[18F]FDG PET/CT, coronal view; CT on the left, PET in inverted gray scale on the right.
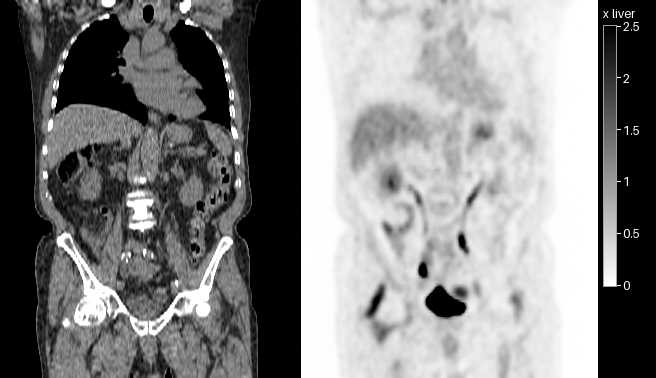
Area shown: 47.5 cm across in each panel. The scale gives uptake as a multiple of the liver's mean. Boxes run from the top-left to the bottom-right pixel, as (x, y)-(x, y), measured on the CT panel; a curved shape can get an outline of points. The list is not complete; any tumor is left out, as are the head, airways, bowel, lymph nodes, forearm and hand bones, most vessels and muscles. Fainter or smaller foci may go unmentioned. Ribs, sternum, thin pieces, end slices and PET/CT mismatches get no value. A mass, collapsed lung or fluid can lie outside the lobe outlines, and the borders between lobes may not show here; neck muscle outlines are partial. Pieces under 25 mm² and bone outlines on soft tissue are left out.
The plane lies in the middle of the trunk.
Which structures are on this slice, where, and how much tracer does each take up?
On this slice:
- Left adrenal gland: (164, 144)-(172, 155)
- Right adrenal gland: (115, 147)-(121, 149)
- Urinary bladder: (126, 297)-(161, 318); peak above 2.5 times the liver's mean, the top of the scale
- Left kidney: (178, 169)-(203, 208); mean uptake 0.7 times the liver's
- Right kidney: (78, 169)-(100, 199); mean uptake 1.3 times the liver's
- Liver: (48, 103)-(130, 168) and (132, 122)-(140, 136); mean uptake on this slice 1.1 times the whole liver's mean
- Left lower lobe: (200, 100)-(229, 127) and (169, 116)-(173, 121)
- Right lower lobe: (56, 87)-(146, 124); mean uptake 0.3 times the liver's
- Right middle lobe: (59, 69)-(128, 93); mean uptake 0.3 times the liver's
- Left upper lobe: (170, 22)-(227, 108); mean uptake 0.2 times the liver's
- Right upper lobe: (64, 16)-(128, 71); mean uptake 0.3 times the liver's
- Pancreas: (182, 147)-(206, 155)
- Spleen: (204, 122)-(231, 155); mean uptake 0.6 times the liver's
- Stomach: (167, 125)-(191, 143); mean uptake 1.2 times the liver's
- Left thyroid lobe: (154, 6)-(164, 21); mean uptake 0.5 times the liver's
- Right thyroid lobe: (131, 0)-(142, 21); mean uptake 0.6 times the liver's
- Myocardium: (174, 81)-(204, 118); mean uptake 0.6 times the liver's
- Left atrium: (136, 72)-(180, 108); mean uptake 0.8 times the liver's
- Left ventricle: (176, 91)-(191, 108)
- Aorta: (140, 128)-(158, 180) and (142, 31)-(164, 52); mean uptake 0.8 times the liver's
- Left iliac artery: (143, 250)-(153, 258) and (171, 281)-(177, 286)
- Right iliac artery: (121, 253)-(129, 261)
- Left common iliac vein: (134, 244)-(144, 252)
- Left external iliac or femoral vein: (171, 284)-(177, 293)
- Right common iliac vein: (124, 241)-(133, 252)
- Right iliac vein: (117, 281)-(123, 290)
- Inferior vena cava: (121, 122)-(131, 146)
- Portal and splenic vein: (186, 147)-(194, 149)
- Pulmonary artery: (139, 50)-(174, 68); mean uptake 0.8 times the liver's
- Left gluteus medius: (226, 256)-(240, 290); mean uptake 0.3 times the liver's
- Right gluteus medius: (48, 256)-(67, 311); mean uptake 0.3 times the liver's
- Left gluteus minimus: (216, 259)-(231, 296); mean uptake 0.3 times the liver's
- Right gluteus minimus: (66, 253)-(78, 299); mean uptake 0.4 times the liver's
- Left iliopsoas: outline (167, 228) (172, 236) (175, 237) (180, 249) (183, 250) (190, 269) (197, 269) (203, 259) (206, 259) (208, 253) (215, 247) (214, 258) (205, 269) (197, 286) (193, 286) (192, 290) (183, 290) (183, 287) (180, 286) (178, 275) (168, 252) (166, 243) and (200, 312)-(221, 340); mean uptake 0.3 times the liver's
- Right iliopsoas: outline (119, 212) (121, 243) (118, 265) (112, 286) (102, 286) (86, 265) (79, 250) (86, 259) (90, 259) (91, 262) (95, 262) (95, 265) (98, 266) (108, 240) (108, 234) (112, 230) and (80, 331)-(91, 349); mean uptake 0.4 times the liver's
- Left ilium, acetabulum and pubic bone: outline (222, 237) (229, 237) (232, 243) (221, 253) (218, 259) (207, 296) (198, 296) (188, 315) (171, 315) (157, 333) (149, 333) (149, 322) (154, 322) (155, 319) (163, 316) (178, 294) (182, 294) (183, 291) (199, 290) (204, 275) (216, 255) (217, 247); mean uptake 0.4 times the liver's
- Right hip bone: outline (65, 231) (70, 234) (74, 249) (77, 250) (78, 255) (85, 262) (93, 277) (102, 287) (109, 287) (110, 291) (114, 291) (122, 305) (125, 306) (129, 316) (132, 316) (133, 319) (138, 319) (139, 322) (145, 322) (146, 333) (140, 336) (132, 327) (128, 315) (116, 315) (115, 318) (112, 318) (111, 315) (108, 315) (105, 306) (101, 305) (100, 302) (86, 299) (83, 278) (77, 262) (63, 246) (58, 246) (57, 243) (57, 237) (60, 237); mean uptake 0.6 times the liver's
- Left clavicle: (180, 0)-(190, 11)
- Right clavicle: (102, 0)-(114, 5)
- Left femur: (195, 300)-(209, 318)
- Right femur: (75, 297)-(105, 324) and (64, 319)-(69, 327); mean uptake 0.3 times the liver's
- Vertebrae (parts of three levels): (134, 194)-(137, 196) and (131, 200)-(150, 218) and (135, 222)-(147, 230)
- Right ribs: (100, 16)-(108, 21) and (82, 25)-(88, 30) and (71, 37)-(75, 43) and (63, 50)-(67, 58) and (59, 66)-(63, 71) and (53, 81)-(58, 90) and (52, 97)-(55, 108) and (48, 119)-(52, 130) and (43, 147)-(46, 155) and (43, 172)-(47, 177)
- Left ribs: (185, 19)-(195, 27) and (206, 31)-(211, 40) and (217, 47)-(221, 52) and (222, 59)-(227, 68) and (225, 75)-(229, 83) and (229, 91)-(232, 99) and (230, 106)-(234, 118) and (231, 128)-(237, 136) and (236, 153)-(239, 165) and (236, 178)-(240, 186)
On PET there is increased uptake at (125, 287)-(164, 318), in or next to the urinary bladder (peak above 2.5 times the liver's mean, the top of the scale). On PET there is increased uptake at (89, 181)-(90, 186), in or next to the right kidney (peak uptake 2.1 times the liver's mean).
There is also increased uptake at (118, 262)-(126, 277), (158, 234)-(164, 249) and (156, 291)-(161, 296) (highest among them: peak above 2.5 times the liver's mean, the top of the scale), outside the named organs. Uptake is also increased at (67, 291)-(80, 315) (peak above 2.5 times the liver's mean, the top of the scale).